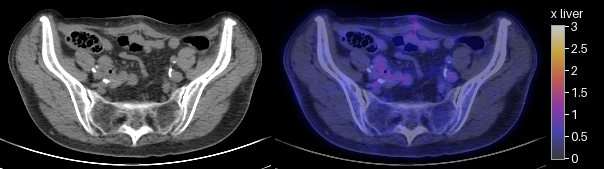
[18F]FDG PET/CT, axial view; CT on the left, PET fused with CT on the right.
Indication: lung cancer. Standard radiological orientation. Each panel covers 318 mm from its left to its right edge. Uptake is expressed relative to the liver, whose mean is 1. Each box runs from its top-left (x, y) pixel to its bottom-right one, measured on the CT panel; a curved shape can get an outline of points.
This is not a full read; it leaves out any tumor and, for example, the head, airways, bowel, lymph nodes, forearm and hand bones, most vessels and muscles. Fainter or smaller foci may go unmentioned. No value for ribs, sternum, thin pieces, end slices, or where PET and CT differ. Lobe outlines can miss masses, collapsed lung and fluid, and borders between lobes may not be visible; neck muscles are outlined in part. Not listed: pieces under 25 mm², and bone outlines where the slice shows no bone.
Pelvic level.
[{"structure": "left iliac artery", "location": "(169, 57) to (177, 65)"}, {"structure": "right iliac artery", "location": "(92, 66) to (98, 72)"}, {"structure": "left iliac vein", "location": "(171, 71) to (182, 81)"}, {"structure": "right iliac vein", "location": "(94, 70) to (103, 78)"}, {"structure": "left paraspinal muscles", "location": "(141, 136) to (161, 145)"}, {"structure": "right paraspinal muscles", "location": "(106, 133) to (129, 145)"}, {"structure": "left gluteus maximus", "location": "outline (223, 103) (227, 103) (225, 113) (208, 131) (199, 136) (181, 138) (196, 121)", "uptake": "about 0.3 x liver"}, {"structure": "right gluteus maximus", "location": "outline (41, 104) (95, 140) (79, 140) (62, 133) (44, 116) (40, 109)", "uptake": "about 0.3 x liver"}, {"structure": "left gluteus medius", "location": "outline (245, 41) (254, 52) (252, 69) (225, 96) (196, 116) (197, 106) (207, 89) (238, 64) (241, 45)", "uptake": "about 0.3 x liver"}, {"structure": "right gluteus medius", "location": "outline (23, 44) (39, 70) (65, 92) (73, 107) (72, 116) (66, 116) (43, 100) (24, 77) (17, 56) (18, 49)", "uptake": "about 0.3 x liver"}, {"structure": "left gluteus minimus", "location": "outline (234, 31) (239, 34) (241, 40) (238, 60) (228, 72) (213, 80) (231, 57)"}, {"structure": "right gluteus minimus", "location": "outline (37, 29) (39, 30) (40, 53) (55, 78) (44, 72) (36, 62) (31, 40)"}, {"structure": "left iliopsoas muscle", "location": "(175, 48) to (215, 79)", "uptake": "about 0.3 x liver"}, {"structure": "right iliopsoas muscle", "location": "(54, 42) to (93, 80)", "uptake": "about 0.3 x liver"}, {"structure": "left iliac bone", "location": "outline (227, 19) (234, 22) (228, 62) (205, 84) (189, 122) (177, 133) (184, 89) (216, 62)", "uptake": "about 0.5 x liver"}, {"structure": "right iliac bone", "location": "outline (43, 16) (48, 20) (53, 52) (58, 63) (85, 90) (90, 107) (91, 132) (80, 122) (65, 83) (44, 62) (40, 20)", "uptake": "about 0.5 x liver"}, {"structure": "sacrum", "location": "(88, 89) to (183, 144)", "uptake": "about 0.5 x liver"}]